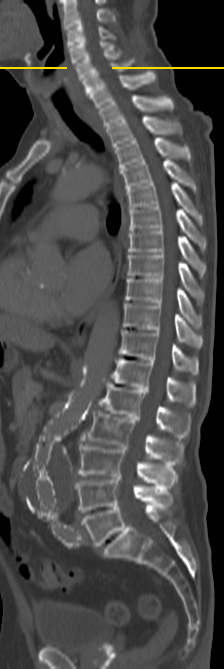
The yellow line on this side view shows where the following axial slice lies.
Level: C5.
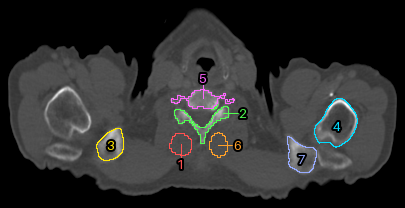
CT, axial slice, bone window.
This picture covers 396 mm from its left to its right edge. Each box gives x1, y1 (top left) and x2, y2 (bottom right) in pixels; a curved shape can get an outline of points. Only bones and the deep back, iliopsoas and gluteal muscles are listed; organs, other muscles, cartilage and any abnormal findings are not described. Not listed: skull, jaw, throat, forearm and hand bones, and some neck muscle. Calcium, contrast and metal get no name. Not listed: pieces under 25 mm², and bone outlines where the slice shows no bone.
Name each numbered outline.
1: right deep back muscles (part)
2: C6 vertebra
3: right clavicle
4: left humerus
5: C5 vertebra
6: left deep back muscles (part)
7: left clavicle
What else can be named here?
Right humerus: x1=44 y1=86 x2=91 y2=141
Left scapula: x1=317 y1=143 x2=346 y2=168
Right scapula: x1=46 y1=141 x2=80 y2=160